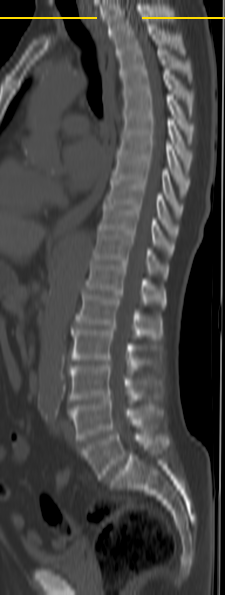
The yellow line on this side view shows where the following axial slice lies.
The slice is at T1.
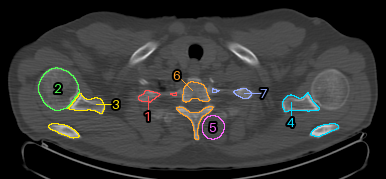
Axial CT, bone window.
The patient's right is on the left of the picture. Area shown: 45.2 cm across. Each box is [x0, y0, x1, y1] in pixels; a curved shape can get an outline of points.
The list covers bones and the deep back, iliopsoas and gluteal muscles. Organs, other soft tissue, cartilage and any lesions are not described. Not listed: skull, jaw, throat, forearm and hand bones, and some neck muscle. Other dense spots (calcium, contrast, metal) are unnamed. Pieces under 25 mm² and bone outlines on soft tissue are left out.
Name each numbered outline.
1: right 1st rib
2: right humerus
3: right scapula
4: left scapula
5: left deep back muscles
6: T1 vertebra
7: left 1st rib
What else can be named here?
Part of T2: [164, 113, 173, 121] and [219, 113, 225, 116]
Right 2nd rib: [155, 112, 162, 117]
Left clavicle: [230, 44, 259, 67]
Right clavicle: [129, 43, 155, 67]
Left humerus: [309, 69, 349, 110]
Right deep back muscles: [167, 115, 189, 138]